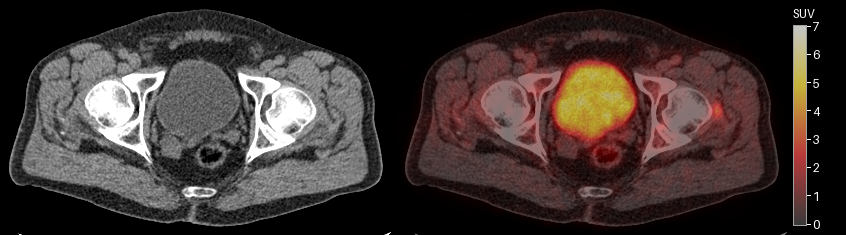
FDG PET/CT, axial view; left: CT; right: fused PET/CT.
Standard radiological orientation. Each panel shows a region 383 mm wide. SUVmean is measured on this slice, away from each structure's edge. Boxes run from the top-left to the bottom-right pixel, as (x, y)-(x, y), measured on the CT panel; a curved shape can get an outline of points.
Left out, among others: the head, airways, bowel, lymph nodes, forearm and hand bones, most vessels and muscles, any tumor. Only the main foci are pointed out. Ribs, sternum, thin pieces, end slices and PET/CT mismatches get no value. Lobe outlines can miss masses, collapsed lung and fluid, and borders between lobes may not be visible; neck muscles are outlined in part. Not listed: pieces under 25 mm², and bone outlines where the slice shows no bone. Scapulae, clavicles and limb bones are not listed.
The slice passes through the pelvis.
Structures:
- Left iliac or femoral artery: (274, 56)-(284, 64)
- Right iliac or femoral artery: (119, 48)-(127, 58)
- Left iliac or femoral vein: (260, 59)-(275, 70)
- Right iliac or femoral vein: (128, 53)-(141, 67)
- Left gluteus maximus: (223, 150)-(363, 208); SUVmean 0.5
- Right gluteus maximus: (27, 142)-(172, 208); SUVmean 0.4
- Left gluteus medius: (327, 142)-(342, 154)
- Right gluteus medius: (35, 92)-(64, 145); SUVmean 0.8
- Left gluteus minimus: (318, 109)-(334, 133)
- Right gluteus minimus: (60, 113)-(76, 133)
- Left iliopsoas: (285, 59)-(322, 83); SUVmean 0.8
- Right iliopsoas: (81, 51)-(113, 70); SUVmean 0.8
- Left hip bone: outline (237, 73) (268, 77) (279, 83) (273, 95) (268, 93) (262, 99) (261, 115) (266, 123) (268, 120) (293, 139) (285, 146) (266, 150) (248, 162) (246, 154) (256, 135) (256, 103) (243, 89); SUVmean 1.1
- Right hip bone: outline (163, 70) (161, 84) (145, 99) (142, 117) (142, 136) (148, 151) (145, 158) (136, 150) (106, 138) (102, 130) (105, 126) (121, 123) (128, 115) (131, 103) (136, 107) (136, 94) (120, 84) (123, 77); SUVmean 1.0
- Coccyx or lowest sacrum: (185, 187)-(215, 196)
Further areas of uptake in the abdomen or pelvis: (161, 67)-(236, 134); peak SUV 5.9 in this picture.